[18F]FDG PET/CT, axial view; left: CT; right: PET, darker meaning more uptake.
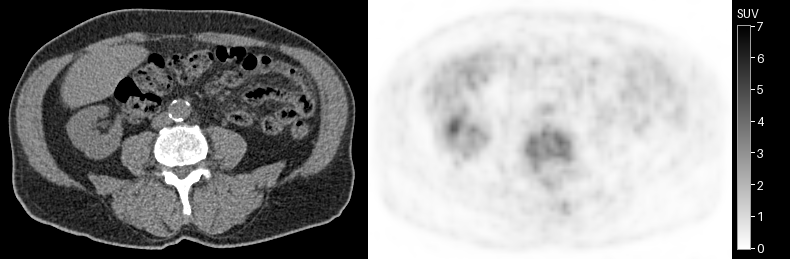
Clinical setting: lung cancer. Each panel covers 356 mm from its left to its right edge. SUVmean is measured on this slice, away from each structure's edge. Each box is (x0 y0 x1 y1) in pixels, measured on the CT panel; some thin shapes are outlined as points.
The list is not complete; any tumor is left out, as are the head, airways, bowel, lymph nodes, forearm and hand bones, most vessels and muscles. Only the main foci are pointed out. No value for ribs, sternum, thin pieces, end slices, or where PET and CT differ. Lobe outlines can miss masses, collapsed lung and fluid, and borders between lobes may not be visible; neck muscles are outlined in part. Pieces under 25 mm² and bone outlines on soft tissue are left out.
Abdominal level.
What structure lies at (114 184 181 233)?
Right deep back muscles, SUVmean about 0.6.
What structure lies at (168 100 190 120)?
Aorta, SUVmean about 1.6.
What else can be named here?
Right kidney: (66 104 121 159); SUVmean about 2.2
Left psoas: (209 127 244 166); SUVmean about 0.6
Left deep back muscles: (192 180 258 229); SUVmean about 0.6
Inferior vena cava: (152 112 170 128)
Vertebra: (154 126 207 165) and outline 197,170 207,170 207,173 200,174 198,180 188,187 188,214 185,213 179,190 173,183 166,182 165,174 175,175 179,180 184,180; SUVmean about 2.9
Right psoas: (122 132 153 171); SUVmean about 0.6
Liver: (62 46 147 106); SUVmean about 1.6
On PET there is increased uptake at (83 123 88 131), in or next to the right kidney (peak SUV 4.5 in this picture).